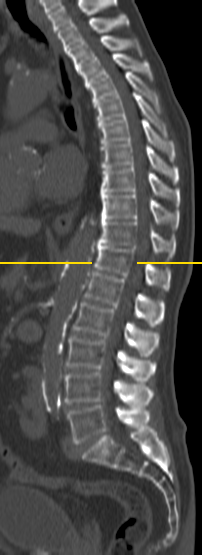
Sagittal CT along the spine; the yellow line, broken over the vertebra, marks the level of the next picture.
The line crosses the T12 vertebral body.
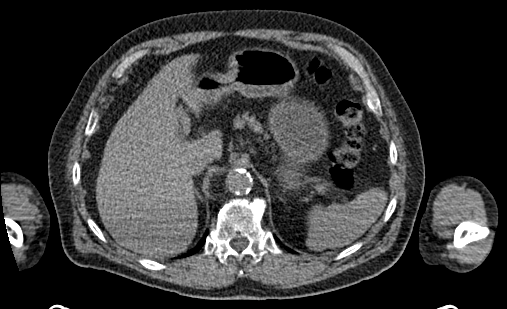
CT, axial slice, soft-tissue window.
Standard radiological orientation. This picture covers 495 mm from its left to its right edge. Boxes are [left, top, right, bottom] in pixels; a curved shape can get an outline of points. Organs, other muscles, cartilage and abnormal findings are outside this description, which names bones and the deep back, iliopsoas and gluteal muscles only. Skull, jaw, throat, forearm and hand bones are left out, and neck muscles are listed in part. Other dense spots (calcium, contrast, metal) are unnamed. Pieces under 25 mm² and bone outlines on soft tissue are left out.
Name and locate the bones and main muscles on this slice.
Anatomy:
- T12: [211, 199, 263, 263]
- Left rib 8: [368, 98, 380, 112]
- Left rib 9: [391, 144, 396, 163]
- Left rib 10: [385, 199, 394, 221]
- Left rib 11: [335, 244, 360, 258]
- Left rib 12: [263, 233, 280, 252]
- Right rib 8: [86, 112, 96, 134]
- Right rib 9: [74, 164, 79, 185]
- Right rib 10: [89, 219, 105, 241]
- Right rib 11: [141, 261, 163, 269]
- Right rib 12: [205, 237, 215, 253]
- Left humerus: [454, 221, 488, 247]
- Right humerus: [5, 218, 22, 247]
- Left paraspinal muscles: [246, 258, 317, 285]
- Right paraspinal muscles: [174, 258, 236, 285]